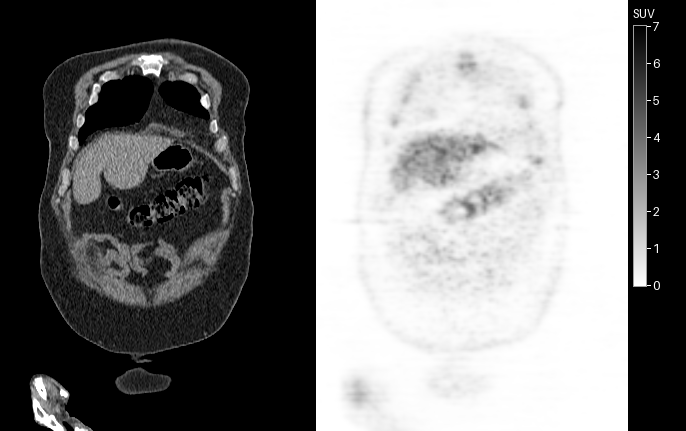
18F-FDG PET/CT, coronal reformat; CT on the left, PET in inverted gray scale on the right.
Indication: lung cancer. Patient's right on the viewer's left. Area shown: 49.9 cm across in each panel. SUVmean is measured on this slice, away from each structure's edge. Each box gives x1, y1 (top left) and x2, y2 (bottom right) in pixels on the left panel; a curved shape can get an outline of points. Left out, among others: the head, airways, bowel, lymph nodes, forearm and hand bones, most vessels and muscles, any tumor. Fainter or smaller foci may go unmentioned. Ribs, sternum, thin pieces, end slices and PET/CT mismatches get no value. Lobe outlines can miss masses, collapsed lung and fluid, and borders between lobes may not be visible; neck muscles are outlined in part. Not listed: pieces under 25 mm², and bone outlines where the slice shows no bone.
The plane lies in the front part of the trunk.
Anatomy and uptake:
Liver: x1=72 y1=135 x2=172 y2=203; SUVmean 2.4
Right middle lobe: x1=77 y1=94 x2=148 y2=143; SUVmean 0.5
Left upper lobe: x1=159 y1=81 x2=208 y2=117; SUVmean 0.5
Right upper lobe: x1=100 y1=75 x2=152 y2=100; SUVmean 0.5
Stomach: x1=151 y1=144 x2=193 y2=171; SUVmean 0.7; in or next to it: peak SUV 4.4 in this picture
Sternum: x1=141 y1=54 x2=161 y2=76
Right ribs: x1=93 y1=84 x2=95 y2=89 and x1=89 y1=96 x2=92 y2=104 and x1=77 y1=116 x2=80 y2=121 and x1=69 y1=137 x2=72 y2=145
Left ribs: x1=202 y1=94 x2=208 y2=108 and x1=212 y1=120 x2=216 y2=132
There is increased uptake outside the named organs at x1=153 y1=204 x2=156 y2=209 (peak SUV 4.1 in this picture).